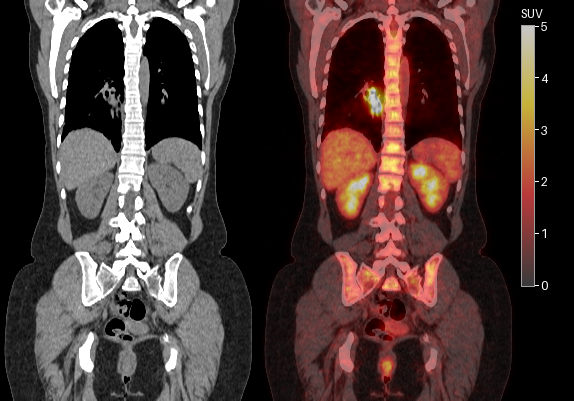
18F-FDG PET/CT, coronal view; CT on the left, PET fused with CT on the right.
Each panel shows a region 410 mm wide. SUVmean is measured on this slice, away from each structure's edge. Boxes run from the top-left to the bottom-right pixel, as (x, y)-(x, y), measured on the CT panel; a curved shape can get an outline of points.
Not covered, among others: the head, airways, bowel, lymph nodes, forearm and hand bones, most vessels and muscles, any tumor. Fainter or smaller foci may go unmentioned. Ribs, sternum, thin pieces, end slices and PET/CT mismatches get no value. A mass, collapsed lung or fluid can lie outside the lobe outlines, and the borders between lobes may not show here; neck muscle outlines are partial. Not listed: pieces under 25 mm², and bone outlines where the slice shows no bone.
The plane lies in the back part of the trunk.
On this slice:
- Left kidney: (149, 163)-(188, 211); mean SUV 3.2
- Right kidney: (75, 172)-(112, 218); mean SUV 3.5
- Liver: (61, 129)-(114, 188); mean SUV 2.4
- Lower lobe of the left lung: (143, 45)-(200, 149); mean SUV 0.5
- Lower lobe of the right lung: (62, 79)-(120, 151) and (103, 62)-(123, 87); mean SUV 0.7
- Middle lobe of the right lung: (65, 86)-(92, 106)
- Upper lobe of the left lung: (145, 19)-(188, 50); mean SUV 0.4
- Upper lobe of the right lung: (67, 19)-(123, 89); mean SUV 0.4
- Spleen: (152, 139)-(200, 181); mean SUV 1.9
- Aorta: (138, 56)-(149, 106); mean SUV 1.5
- Left paraspinal muscles: (138, 223)-(165, 254) and (137, 0)-(149, 10); mean SUV 0.5
- Right paraspinal muscles: (101, 240)-(118, 252) and (112, 0)-(125, 12); mean SUV 0.9
- Left gluteus maximus: (178, 294)-(220, 400); mean SUV 0.4
- Right gluteus maximus: (37, 292)-(69, 394); mean SUV 0.5
- Left gluteus medius: (178, 259)-(200, 308); mean SUV 0.5
- Right gluteus medius: (53, 255)-(80, 310); mean SUV 0.4
- Left psoas muscle: (143, 182)-(153, 198)
- Right psoas muscle: (103, 178)-(116, 216); mean SUV 0.7
- Left iliac bone: (160, 253)-(182, 306); mean SUV 2.1
- Left ischium: (165, 347)-(176, 370)
- Left pelvic bone: (163, 334)-(168, 342)
- Right iliac bone: (75, 251)-(99, 304); mean SUV 2.0
- Right ischium: (79, 332)-(92, 372); mean SUV 1.2
- Sacrum: (96, 262)-(123, 297) and (137, 264)-(161, 299) and (122, 275)-(139, 289); mean SUV 2.1
- Left clavicle: (178, 0)-(190, 6)
- Right clavicle: (74, 0)-(86, 8)
- Left humerus: (206, 0)-(214, 6)
- Right humerus: (45, 0)-(64, 16); mean SUV 0.5
- Left scapula: outline (185, 6) (189, 9) (200, 6) (204, 11) (202, 18) (209, 67) (207, 89) (205, 81) (207, 80) (208, 66) (203, 37) (196, 22) (185, 18); mean SUV 0.9
- Right scapula: outline (66, 6) (79, 7) (80, 12) (77, 20) (67, 22) (59, 39) (54, 64) (54, 83) (56, 86) (56, 96) (54, 96) (51, 91) (49, 72) (51, 37) (54, 27) (53, 17) (56, 17); mean SUV 1.0
- Vertebrae (parts of 18 levels): (128, 0)-(134, 5) and (126, 6)-(137, 14) and (114, 11)-(130, 23) and (136, 11)-(151, 23) and (124, 24)-(132, 38) and (135, 24)-(142, 38) and (124, 41)-(141, 53) and (124, 54)-(139, 66) and (124, 67)-(137, 80) and (124, 81)-(137, 93) and (124, 94)-(139, 108) and (124, 109)-(142, 121) and (123, 124)-(143, 138) and (122, 141)-(144, 155) and (119, 156)-(143, 173) and (118, 174)-(140, 192) and (119, 195)-(123, 205) and (136, 197)-(141, 207) and (110, 212)-(140, 241) and (136, 212)-(144, 224) and (115, 232)-(118, 241) and (117, 240)-(139, 256) and (115, 255)-(146, 271); mean SUV 2.7
- Right ribs: outline (105, 13) (112, 13) (112, 16) (111, 17) (111, 18) (101, 18) (100, 19) (100, 20) (98, 20) (97, 21) (94, 21) (93, 22) (93, 23) (92, 24) (92, 25) (91, 25) (90, 26) (90, 27) (88, 27) (87, 28) (87, 29) (85, 29) (84, 30) (84, 31) (81, 31) (81, 30) (82, 29) (82, 28) (83, 28) (84, 27) (84, 26) (85, 25) (85, 24) (86, 24) (87, 23) (87, 22) (88, 22) (89, 21) (95, 21) (96, 20) (96, 19) (100, 19) (101, 18) (101, 17) (103, 17) (104, 16) (104, 15) (105, 14) and (119, 24)-(123, 29) and (71, 37)-(76, 46) and (66, 51)-(70, 59) and (63, 64)-(68, 72) and (63, 81)-(66, 89) and (60, 97)-(64, 108) and (59, 116)-(62, 126) and (57, 135)-(60, 147) and (56, 161)-(59, 173) and (61, 189)-(64, 198)
- Left ribs: outline (154, 11) (159, 11) (160, 13) (171, 15) (179, 23) (168, 20) (167, 18) (163, 18) (162, 16) (153, 16) (152, 13) and (143, 24)-(148, 29) and (185, 30)-(191, 38) and (143, 37)-(144, 42) and (190, 43)-(195, 51) and (192, 56)-(196, 63) and (195, 71)-(198, 78) and (197, 86)-(200, 96) and (199, 105)-(201, 115) and (201, 126)-(203, 138) and (201, 152)-(204, 164) and (197, 180)-(200, 190) and (187, 206)-(190, 211)
On PET there is increased uptake at (154, 167)-(165, 175), (166, 180)-(175, 190) and (169, 195)-(174, 203), in or next to the left kidney (highest among them: peak above the display maximum of SUV 5). Increased uptake in or close to the right kidney lies at (88, 176)-(106, 209); peak above the display maximum of SUV 5.